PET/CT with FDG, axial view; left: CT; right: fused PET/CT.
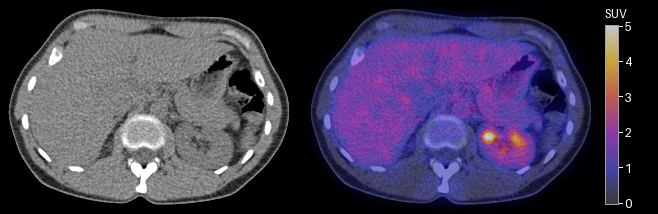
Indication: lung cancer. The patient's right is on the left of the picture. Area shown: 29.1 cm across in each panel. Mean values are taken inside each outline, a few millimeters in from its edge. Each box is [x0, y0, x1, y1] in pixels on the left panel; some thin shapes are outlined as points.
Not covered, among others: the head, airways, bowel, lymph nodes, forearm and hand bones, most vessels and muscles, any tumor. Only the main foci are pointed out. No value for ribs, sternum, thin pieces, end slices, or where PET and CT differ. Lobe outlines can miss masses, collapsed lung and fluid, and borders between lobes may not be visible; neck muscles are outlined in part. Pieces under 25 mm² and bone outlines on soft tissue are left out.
Abdomen.
Anatomy and uptake:
- Right adrenal gland: [114, 116, 121, 124]
- Left kidney: [177, 125, 232, 167]; SUVmean 2.4
- Liver: [30, 30, 230, 163]; SUVmean 1.6
- Pancreas: outline 167,79 186,85 190,95 202,107 224,108 229,118 214,123 185,115 180,110 177,91 169,81 165,81; SUVmean 1.5
- Spleen: [242, 136, 252, 149]
- Stomach: [188, 54, 233, 106]; SUVmean 1.5
- Aorta: [150, 99, 167, 116]; SUVmean 1.4
- Inferior vena cava: [114, 93, 142, 115]; SUVmean 1.1
- Left deep back muscles: [150, 167, 216, 196]; SUVmean 0.5
- Right deep back muscles: [71, 168, 136, 196]; SUVmean 0.5
- Left psoas: [165, 134, 172, 152]
- Right psoas: [113, 140, 119, 153]
- Vertebra: [131, 162, 156, 192]
- Right ribs: [50, 48, 61, 63] and [28, 77, 35, 89] and [22, 114, 27, 127] and [39, 148, 49, 159] and [70, 167, 81, 170]
- Left ribs: [256, 71, 263, 84] and [268, 93, 272, 104] and [265, 122, 270, 133] and [242, 150, 252, 163] and [216, 167, 227, 173]
Increased uptake in or close to the left kidney lies at [182, 133, 192, 140]; peak above SUV 5, the top of the scale.